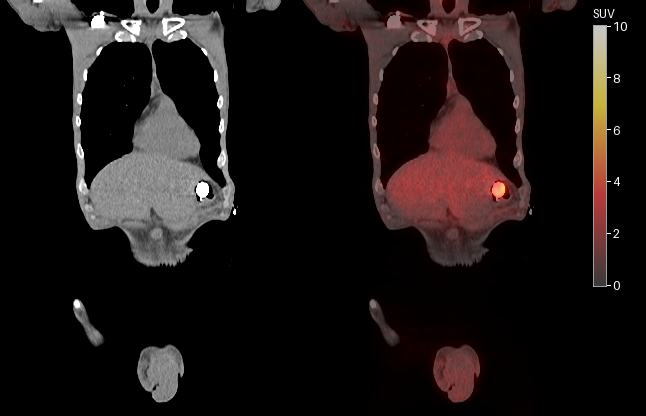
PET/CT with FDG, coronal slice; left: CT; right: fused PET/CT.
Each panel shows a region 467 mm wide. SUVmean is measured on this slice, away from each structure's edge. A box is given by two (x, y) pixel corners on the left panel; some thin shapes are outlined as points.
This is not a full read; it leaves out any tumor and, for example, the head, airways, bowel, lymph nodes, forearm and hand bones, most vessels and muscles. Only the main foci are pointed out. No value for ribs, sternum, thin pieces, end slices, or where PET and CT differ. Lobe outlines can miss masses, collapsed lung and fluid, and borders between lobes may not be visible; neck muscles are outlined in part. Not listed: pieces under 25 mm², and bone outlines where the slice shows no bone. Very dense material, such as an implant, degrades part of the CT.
The plane lies in the front part of the trunk.
Outlined structures:
Liver: (91, 152)-(204, 218); mean SUV 2.3
Lower lobe of the left lung: (208, 171)-(224, 185)
Lower lobe of the right lung: outline (111, 152) (125, 153) (105, 162) (93, 174) (89, 185) (87, 185) (85, 179) (86, 165) (92, 165) (100, 157)
Middle lobe of the right lung: (80, 97)-(142, 164); mean SUV 0.3
Upper lobe of the left lung: (152, 39)-(222, 177); mean SUV 0.3
Upper lobe of the right lung: (82, 43)-(150, 106); mean SUV 0.3
Left lobe of the thyroid: (151, 7)-(159, 16)
Right lobe of the thyroid: (147, 11)-(150, 16)
Heart muscle: (173, 124)-(201, 155)
Right atrium: (133, 116)-(139, 132)
Left ventricle: (182, 131)-(198, 151); mean SUV 1.7
Right ventricle: (138, 96)-(186, 158); mean SUV 1.8
Right iliac bone: (74, 300)-(78, 306)
Left clavicle: (162, 17)-(183, 35); mean SUV 1.2
Right clavicle: (122, 21)-(140, 35); mean SUV 1.3
Right humerus: (33, 0)-(41, 3)
Right ribs: (115, 34)-(117, 38) and (96, 47)-(101, 55) and (83, 69)-(86, 80) and (77, 94)-(81, 104) and (76, 116)-(79, 125) and (77, 144)-(82, 156) and (79, 180)-(85, 190)
Left ribs: (201, 49)-(206, 55) and (213, 71)-(216, 81) and (217, 96)-(222, 108) and (218, 120)-(222, 132) and (217, 152)-(226, 164)
There is also increased uptake at (195, 182)-(209, 192) (SUV up to 6.0 here).